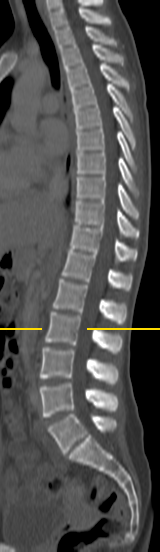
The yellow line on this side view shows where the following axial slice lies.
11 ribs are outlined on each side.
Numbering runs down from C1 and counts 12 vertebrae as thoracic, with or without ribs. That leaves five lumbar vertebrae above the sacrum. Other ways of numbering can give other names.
The slice is at L2.
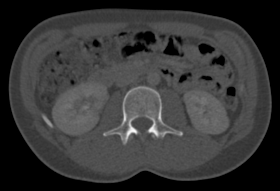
Axial CT, bone window.
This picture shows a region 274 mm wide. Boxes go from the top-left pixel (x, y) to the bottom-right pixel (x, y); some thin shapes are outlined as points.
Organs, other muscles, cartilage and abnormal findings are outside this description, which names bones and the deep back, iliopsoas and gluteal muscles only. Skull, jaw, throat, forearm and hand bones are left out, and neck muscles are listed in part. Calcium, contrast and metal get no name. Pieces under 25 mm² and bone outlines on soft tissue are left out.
Labeled structures:
- L2: outline (140, 85) (158, 92) (161, 120) (166, 126) (179, 130) (181, 135) (166, 132) (160, 137) (148, 132) (154, 122) (145, 115) (131, 119) (130, 125) (139, 134) (131, 132) (124, 143) (119, 134) (103, 135) (122, 123) (123, 98) (129, 90)
- Right rib 11: (42, 115) to (51, 126)
- Left paraspinal muscles: (148, 136) to (213, 168)
- Right paraspinal muscles: (71, 138) to (139, 171)
- Left psoas muscle: (163, 90) to (185, 125)
- Right psoas muscle: (102, 93) to (119, 126)